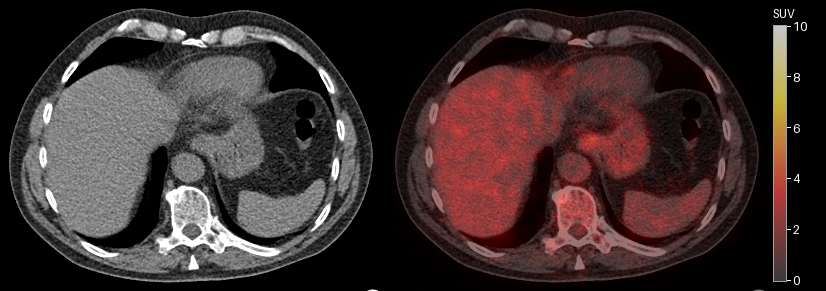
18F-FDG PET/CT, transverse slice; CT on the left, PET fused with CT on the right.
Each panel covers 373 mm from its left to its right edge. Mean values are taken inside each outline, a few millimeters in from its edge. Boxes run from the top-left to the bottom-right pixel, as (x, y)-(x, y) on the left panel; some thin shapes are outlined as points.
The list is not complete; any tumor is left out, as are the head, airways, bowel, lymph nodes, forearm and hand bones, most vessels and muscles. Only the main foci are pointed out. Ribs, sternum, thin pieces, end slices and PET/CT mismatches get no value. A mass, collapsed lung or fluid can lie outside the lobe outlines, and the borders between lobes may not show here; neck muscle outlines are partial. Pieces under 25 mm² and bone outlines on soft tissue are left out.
Level of the lung bases and upper abdomen.
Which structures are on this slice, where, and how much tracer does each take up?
The liver is at (48, 67)-(175, 235), SUVmean 2.5. Left lower lobe at outline (218, 197) (229, 218) (245, 233) (265, 239) (277, 237) (277, 240) (268, 244) (258, 244) (233, 232) (222, 215). Right lower lobe at outline (161, 148) (166, 153) (166, 166) (154, 227) (131, 246) (96, 243) (93, 239) (117, 234) (132, 223) (136, 214) (141, 216) (145, 212) (152, 187) (153, 159). Right middle lobe: outline (112, 39) (151, 40) (157, 42) (158, 47) (143, 55) (115, 59) (68, 83) (71, 74) (101, 45). The left upper lobe is at (272, 43)-(326, 96), SUVmean 0.3. The spleen is at (238, 179)-(324, 235), SUVmean 1.7. Stomach (210, 117)-(263, 176): SUVmean 2.3; in or next to it: peak SUV 4.4 in this picture. The myocardium is at (224, 62)-(263, 112). Right ventricle: (188, 57)-(243, 99). Aorta (172, 153)-(204, 181): SUVmean 1.6. Inferior vena cava (150, 120)-(175, 144): SUVmean 1.5. Left deep back muscles, (198, 248)-(251, 267), SUVmean 0.7. Right deep back muscles, (130, 248)-(187, 269), SUVmean 0.9. Sternum: (193, 39)-(202, 46). The vertebrae (parts of two levels) are at (159, 187)-(224, 253) and (188, 256)-(197, 269), SUVmean 2.4. Right ribs: (62, 62)-(77, 83) and (44, 105)-(50, 123) and (41, 148)-(46, 167) and (47, 190)-(57, 212) and (82, 242)-(118, 256). Left ribs at (319, 70)-(334, 93) and (336, 120)-(343, 139) and (332, 159)-(337, 179) and (312, 205)-(329, 230) and outline (214, 219) (239, 239) (278, 252) (261, 255) (228, 245) (213, 227).